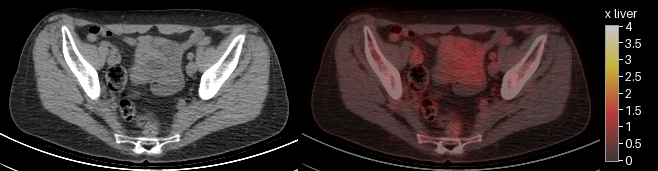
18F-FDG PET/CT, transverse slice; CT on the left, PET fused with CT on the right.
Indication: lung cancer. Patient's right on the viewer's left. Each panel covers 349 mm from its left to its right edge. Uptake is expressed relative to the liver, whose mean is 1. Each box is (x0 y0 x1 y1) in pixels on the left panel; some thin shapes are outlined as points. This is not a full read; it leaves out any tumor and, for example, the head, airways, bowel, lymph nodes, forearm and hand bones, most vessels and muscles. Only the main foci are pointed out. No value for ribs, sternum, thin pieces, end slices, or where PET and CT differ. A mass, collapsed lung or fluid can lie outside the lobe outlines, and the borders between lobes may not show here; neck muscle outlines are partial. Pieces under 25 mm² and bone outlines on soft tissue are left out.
The slice passes through the pelvis.
| Structure | Location | Uptake |
|---|---|---|
| left external iliac artery | (187 53 192 59) | - |
| right external iliac artery | (110 48 116 54) | - |
| left external iliac vein | (186 62 196 74) | - |
| right external iliac vein | (107 55 117 65) | - |
| left gluteus maximus | outline 261,92 261,104 252,117 221,127 194,142 183,142 186,133 214,113 | mean uptake 0.2 times the liver's |
| right gluteus maximus | outline 40,80 64,100 103,125 114,142 108,144 102,141 49,109 40,94 | mean uptake 0.3 times the liver's |
| left gluteus medius | (217 44 266 106) | mean uptake 0.3 times the liver's |
| right gluteus medius | outline 41,32 48,34 49,55 79,93 82,102 69,99 38,76 35,45 | mean uptake 0.3 times the liver's |
| left gluteus minimus | outline 249,40 254,40 257,44 246,68 223,89 223,82 237,65 243,46 | mean uptake 0.2 times the liver's |
| right gluteus minimus | outline 54,28 59,35 62,54 77,83 64,72 51,49 50,33 | - |
| left iliopsoas | outline 235,29 240,32 221,56 205,69 198,67 194,61 196,52 217,46 | mean uptake 0.3 times the liver's |
| right iliopsoas | (71 30 107 67) and (66 22 70 27) | mean uptake 0.4 times the liver's |
| left ilium | outline 240,35 244,39 235,67 211,97 202,98 202,76 219,61 | mean uptake 0.5 times the liver's |
| right ilium | outline 63,26 77,51 96,72 99,90 94,99 86,93 65,59 | mean uptake 0.5 times the liver's |
| sacrum | (115 134 179 153) | - |